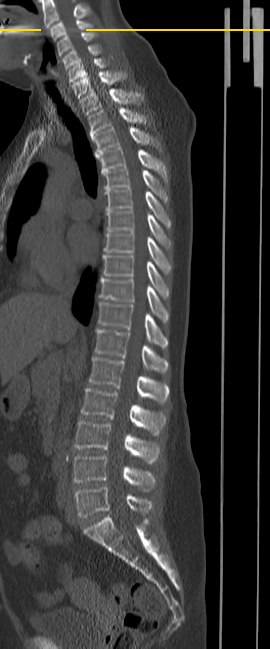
Sagittal CT along the spine; the yellow line, broken over the vertebra, marks the level of the next picture.
The slice is at C3.
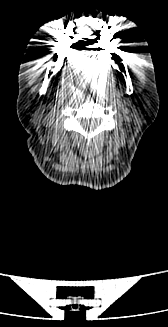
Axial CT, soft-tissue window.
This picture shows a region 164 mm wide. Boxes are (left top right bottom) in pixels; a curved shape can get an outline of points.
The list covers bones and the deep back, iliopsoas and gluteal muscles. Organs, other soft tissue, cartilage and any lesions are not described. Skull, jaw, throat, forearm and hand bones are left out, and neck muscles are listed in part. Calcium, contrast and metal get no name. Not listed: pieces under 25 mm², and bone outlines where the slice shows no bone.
[{"structure": "C3 vertebra", "location": "outline 90,102 115,111 112,119 116,124 100,130 88,142 86,136 63,123 75,119 85,133 93,133 103,117 77,116 76,110 83,103 and (62 108 73 116)"}]